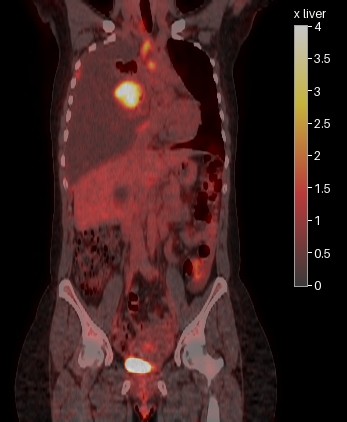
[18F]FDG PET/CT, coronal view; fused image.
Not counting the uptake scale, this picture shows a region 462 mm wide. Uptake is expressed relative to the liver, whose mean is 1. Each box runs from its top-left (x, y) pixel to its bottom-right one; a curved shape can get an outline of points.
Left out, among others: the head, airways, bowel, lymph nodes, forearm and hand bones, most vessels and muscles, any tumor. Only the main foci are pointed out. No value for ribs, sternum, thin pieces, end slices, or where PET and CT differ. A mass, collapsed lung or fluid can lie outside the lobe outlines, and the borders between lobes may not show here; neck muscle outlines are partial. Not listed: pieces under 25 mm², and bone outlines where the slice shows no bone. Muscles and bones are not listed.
The plane lies in the middle of the trunk.
Urinary bladder (125, 359) to (161, 371): peak above 4 times the liver's mean, the top of the scale. Liver (74, 150) to (196, 230): here 1.0 times the whole liver's mean. Left lower lobe (172, 125) to (224, 158): mean uptake 0.4 times the liver's. Left upper lobe, (168, 41) to (221, 124), mean uptake 0.2 times the liver's. The pancreas is at (163, 178) to (179, 205) and (147, 200) to (151, 205), mean uptake 0.7 times the liver's. The stomach is at (175, 159) to (196, 187), mean uptake 0.7 times the liver's. Left thyroid lobe: (151, 0) to (155, 18). Right thyroid lobe at (133, 0) to (140, 18). Myocardium at outline (181, 100) (195, 100) (198, 103) (201, 121) (199, 130) (193, 140) (174, 143) (173, 140) (167, 140) (165, 137) (166, 125) (168, 125) (168, 130) (173, 134) (174, 138) (187, 138) (188, 134) (194, 130) (197, 118) (192, 103) (181, 102). Left atrium at (162, 106) to (174, 121). Right atrium, (143, 103) to (161, 133), mean uptake 0.8 times the liver's. Left ventricle, (168, 100) to (196, 137), mean uptake 0.7 times the liver's. Aorta, (147, 213) to (157, 246) and (150, 53) to (170, 71) and (156, 81) to (171, 99), mean uptake 0.8 times the liver's away from the focus. The left iliac artery is at (167, 294) to (171, 312) and (153, 266) to (157, 274). Left common iliac artery at (150, 247) to (153, 258). The right iliac artery is at (125, 269) to (132, 293) and (114, 316) to (116, 324). The left iliac vein is at (138, 253) to (154, 277). The left external iliac vein is at (172, 319) to (177, 330). The right common iliac vein is at (130, 253) to (138, 268). The right external iliac vein is at (111, 325) to (115, 333). Inferior vena cava (131, 181) to (145, 252) and (131, 131) to (150, 158): mean uptake 0.8 times the liver's. The pulmonary artery is at (161, 72) to (180, 87), mean uptake 0.7 times the liver's.
On PET there is increased uptake at (125, 356) to (152, 374), in or next to the urinary bladder (peak above 4 times the liver's mean, the top of the scale).
A focus of increased uptake lies in the chest, right of the midline, at (114, 81) to (143, 108); peak above 4 times the liver's mean, the top of the scale. Focal uptake in the chest, near the midline, at (142, 41) to (151, 55): peak uptake 2.6 times the liver's mean. Focal uptake in the aorta, at (150, 63) to (152, 68): peak uptake 2.3 times the liver's mean. A focus of increased uptake lies in the lower neck or upper chest, near the midline, at (140, 22) to (143, 30); peak uptake 1.6 times the liver's mean.